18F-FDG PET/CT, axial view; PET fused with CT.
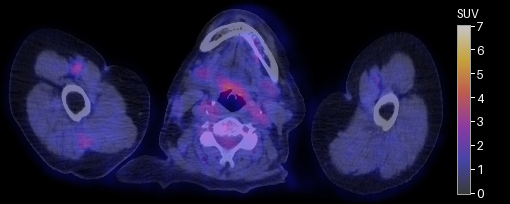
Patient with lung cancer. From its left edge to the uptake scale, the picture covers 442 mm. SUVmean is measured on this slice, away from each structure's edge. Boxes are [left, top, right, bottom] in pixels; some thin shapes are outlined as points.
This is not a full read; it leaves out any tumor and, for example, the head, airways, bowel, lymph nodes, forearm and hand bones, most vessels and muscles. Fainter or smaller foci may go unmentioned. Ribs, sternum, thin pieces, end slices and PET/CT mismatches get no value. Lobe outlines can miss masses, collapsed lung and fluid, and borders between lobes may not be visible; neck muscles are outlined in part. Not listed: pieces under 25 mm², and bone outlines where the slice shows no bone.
Level of the middle cervical spine.
[{"structure": "left humerus", "location": "[374, 92, 398, 129]", "uptake": "SUVmean about 0.5"}, {"structure": "right humerus", "location": "[62, 84, 89, 120]", "uptake": "SUVmean about 0.5"}, {"structure": "cervical vertebra", "location": "outline 227,118 250,124 255,136 251,147 235,150 232,165 228,161 221,164 219,149 213,144 204,144 201,139 210,133 223,149 235,147 243,138 240,133 229,135 213,130 213,124 and [202, 122, 209, 127]", "uptake": "SUVmean about 2.1"}]